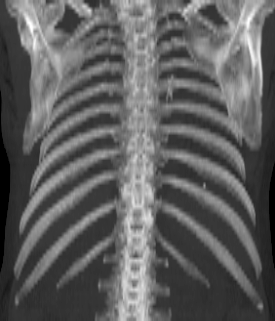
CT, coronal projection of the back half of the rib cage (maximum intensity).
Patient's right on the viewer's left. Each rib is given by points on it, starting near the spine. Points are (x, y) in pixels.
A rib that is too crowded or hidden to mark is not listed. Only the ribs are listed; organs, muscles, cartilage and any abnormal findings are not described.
Right 1st rib: (104, 11) (87, 20)
Right 2nd rib: (108, 21) (88, 30)
Right 3rd rib: (110, 33) (91, 40)
Right 4th rib: (111, 49) (92, 54)
Right 5th rib: (112, 66) (91, 72) (70, 85)
Right 6th rib: (111, 87) (89, 92) (69, 103)
Right 7th rib: (111, 108) (90, 112) (69, 123)
Right 8th rib: (111, 131) (90, 135) (69, 146)
Right 9th rib: (110, 153) (88, 161) (67, 173)
Right 10th rib: (108, 176) (87, 186) (66, 203)
Right 11th rib: (107, 209) (86, 220) (65, 239)
Right 12th rib: (105, 242) (84, 260) (62, 281)
Left 1st rib: (160, 1) (186, 18)
Left 2nd rib: (163, 13) (208, 24)
Left 3rd rib: (168, 26) (188, 28)
Left 4th rib: (170, 45)
Left 5th rib: (170, 62) (191, 64) (211, 76)
Left 6th rib: (170, 85) (190, 85) (211, 91)
Left 7th rib: (169, 106) (190, 106) (211, 114)
Left 8th rib: (169, 128) (190, 131) (211, 140)
Left 9th rib: (168, 153) (189, 159) (209, 168)
Left 10th rib: (167, 178) (187, 187) (208, 198)
Left 11th rib: (166, 209) (186, 220) (206, 237)
Left 12th rib: (164, 243) (184, 263) (204, 278)